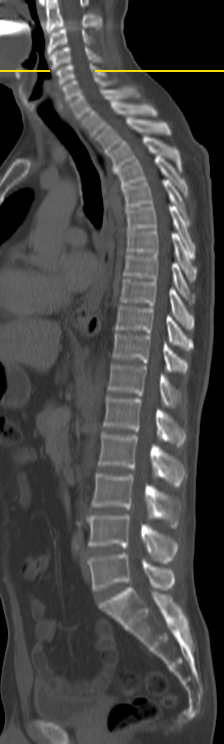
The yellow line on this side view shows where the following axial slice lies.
Level: C5.
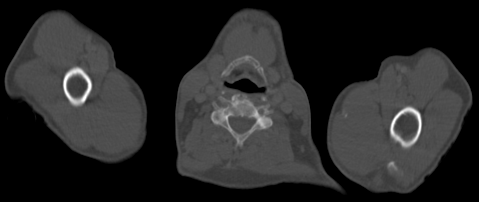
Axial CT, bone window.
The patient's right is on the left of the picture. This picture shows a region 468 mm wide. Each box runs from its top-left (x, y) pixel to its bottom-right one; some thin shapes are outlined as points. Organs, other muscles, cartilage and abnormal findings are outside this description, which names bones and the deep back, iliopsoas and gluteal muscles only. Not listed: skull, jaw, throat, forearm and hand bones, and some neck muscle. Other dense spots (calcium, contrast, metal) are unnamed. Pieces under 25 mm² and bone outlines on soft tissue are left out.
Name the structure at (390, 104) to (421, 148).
Left humerus.
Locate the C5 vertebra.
At (211, 95) to (273, 145).
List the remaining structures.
Left scapula: (388, 162) to (397, 170)
Right humerus: (63, 65) to (91, 106)